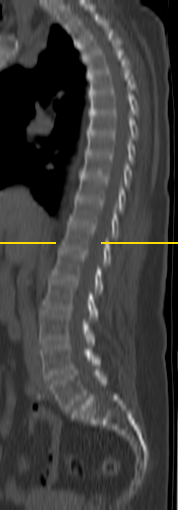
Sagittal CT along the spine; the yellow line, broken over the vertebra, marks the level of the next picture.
The line crosses the T12 vertebral body.
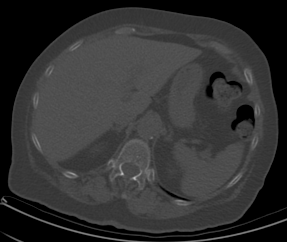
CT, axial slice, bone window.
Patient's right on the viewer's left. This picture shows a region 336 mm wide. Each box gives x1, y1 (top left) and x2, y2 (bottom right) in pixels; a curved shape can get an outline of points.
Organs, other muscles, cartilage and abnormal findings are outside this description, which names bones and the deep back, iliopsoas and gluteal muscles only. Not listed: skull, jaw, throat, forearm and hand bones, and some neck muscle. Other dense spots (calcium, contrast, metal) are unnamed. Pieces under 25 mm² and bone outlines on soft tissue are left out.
On this slice:
T12 vertebra: x1=109 y1=140 x2=149 y2=189
Left 7th rib: x1=244 y1=69 x2=251 y2=84
Left 8th rib: x1=255 y1=105 x2=259 y2=116
Left 9th rib: x1=251 y1=136 x2=257 y2=149
Left 10th rib: x1=227 y1=173 x2=242 y2=187
Left 11th rib: x1=174 y1=200 x2=189 y2=205
Left 12th rib: x1=147 y1=170 x2=154 y2=181
Right 7th rib: x1=69 y1=40 x2=81 y2=50
Right 8th rib: x1=45 y1=66 x2=52 y2=76
Right 9th rib: x1=34 y1=93 x2=37 y2=108
Right 10th rib: x1=32 y1=134 x2=40 y2=151
Right 11th rib: x1=63 y1=171 x2=77 y2=178
Right 12th rib: x1=107 y1=159 x2=113 y2=167
Left deep back muscles: x1=129 y1=190 x2=175 y2=217
Right deep back muscles: x1=64 y1=177 x2=118 y2=201